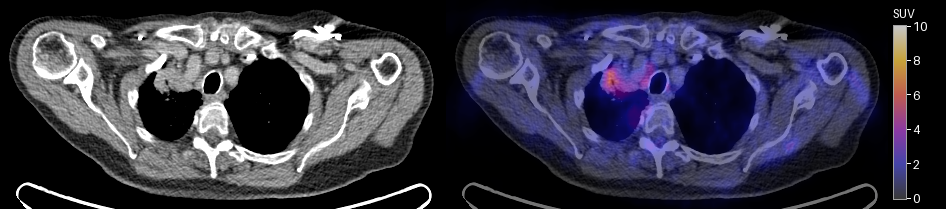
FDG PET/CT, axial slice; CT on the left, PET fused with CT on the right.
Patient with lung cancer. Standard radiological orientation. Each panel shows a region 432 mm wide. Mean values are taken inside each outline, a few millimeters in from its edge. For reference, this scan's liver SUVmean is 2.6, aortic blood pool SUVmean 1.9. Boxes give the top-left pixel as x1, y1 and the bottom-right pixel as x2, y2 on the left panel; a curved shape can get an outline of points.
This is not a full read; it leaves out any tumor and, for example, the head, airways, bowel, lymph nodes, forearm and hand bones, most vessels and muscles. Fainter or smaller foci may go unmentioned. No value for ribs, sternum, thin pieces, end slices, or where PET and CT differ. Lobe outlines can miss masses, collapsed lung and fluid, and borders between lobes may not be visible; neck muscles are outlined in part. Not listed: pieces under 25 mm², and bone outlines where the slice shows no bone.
The slice passes through the chest.
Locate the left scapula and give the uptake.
Outline 363,81 370,87 366,105 362,109 352,109 340,135 311,158 303,171 299,171 300,156 338,132 348,100; mean SUV 1.2.
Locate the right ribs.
At x1=147 y1=55 x2=164 y2=73 and x1=128 y1=91 x2=136 y2=107 and x1=193 y1=116 x2=197 y2=124 and x1=137 y1=128 x2=152 y2=141.
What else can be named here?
Vertebrae (parts of three levels): x1=201 y1=102 x2=226 y2=111 and x1=199 y1=114 x2=227 y2=133 and x1=194 y1=139 x2=226 y2=176 and x1=218 y1=142 x2=230 y2=148 and x1=230 y1=151 x2=243 y2=161; mean SUV 1.4
Upper lobe of the right lung: x1=139 y1=74 x2=192 y2=139; mean SUV 1.1, below the liver
Right paraspinal muscles: x1=176 y1=149 x2=207 y2=173; mean SUV 1.1
Left ribs: x1=264 y1=45 x2=281 y2=57 and x1=299 y1=74 x2=312 y2=93 and x1=304 y1=114 x2=312 y2=130 and x1=237 y1=146 x2=293 y2=164
Right clavicle: x1=156 y1=25 x2=203 y2=46; mean SUV 1.1
Sternum: x1=213 y1=25 x2=231 y2=36
Upper lobe of the left lung: x1=225 y1=58 x2=307 y2=153; mean SUV 0.7, well below the liver
Right humerus: x1=33 y1=32 x2=76 y2=79; mean SUV 0.7
Left paraspinal muscles: x1=218 y1=154 x2=243 y2=173; mean SUV 1.0
Left clavicle: x1=234 y1=26 x2=262 y2=49; mean SUV 1.2
Right scapula: outline 81,58 93,73 92,103 107,115 107,120 126,141 133,157 125,142 90,108 78,86 64,82 64,77 and x1=92 y1=36 x2=103 y2=47; mean SUV 1.1
Left humerus: x1=371 y1=52 x2=401 y2=85; mean SUV 1.2
There is a focus of increased uptake in the chest, right of the midline, next to the upper lobe of the right lung and a right rib (SUV up to 5.9 here), at x1=158 y1=68 x2=180 y2=94. A focus of increased uptake lies in the chest, near the midline, at x1=195 y1=67 x2=205 y2=85; SUV up to 4.2 here.